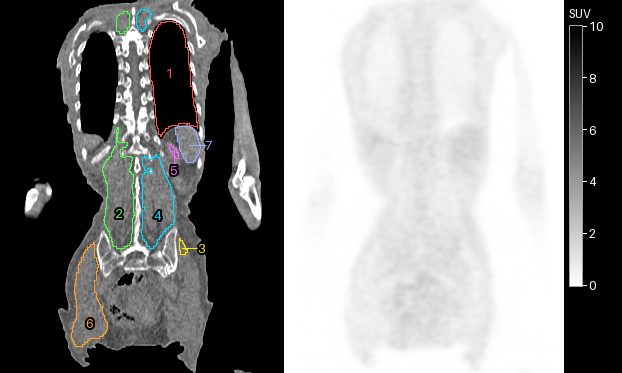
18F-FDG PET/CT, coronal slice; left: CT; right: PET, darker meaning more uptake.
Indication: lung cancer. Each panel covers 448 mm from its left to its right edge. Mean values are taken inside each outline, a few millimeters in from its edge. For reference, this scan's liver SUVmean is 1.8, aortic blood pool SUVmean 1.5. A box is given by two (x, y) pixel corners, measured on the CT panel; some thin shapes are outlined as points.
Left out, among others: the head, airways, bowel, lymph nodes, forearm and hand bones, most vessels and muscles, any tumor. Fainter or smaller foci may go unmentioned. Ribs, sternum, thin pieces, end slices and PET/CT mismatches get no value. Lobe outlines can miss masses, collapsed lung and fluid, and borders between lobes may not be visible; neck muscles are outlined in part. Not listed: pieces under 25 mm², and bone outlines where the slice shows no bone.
The plane lies in the back part of the trunk.
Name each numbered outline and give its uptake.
1: left lower lobe, SUVmean 0.5, well below the liver
2: right deep back muscles, SUVmean 0.9
3: left gluteus medius
4: left deep back muscles, SUVmean 0.9
5: left kidney
6: right gluteus maximus, SUVmean 0.7
7: spleen, SUVmean 1.6, similar to the liver
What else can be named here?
Liver: (85, 135)-(99, 149)
Right lower lobe: (79, 34)-(116, 138); SUVmean 0.5, well below the liver
Left gluteus maximus: (164, 253)-(202, 346); SUVmean 0.8
Left ilium: (162, 227)-(176, 273); SUVmean 1.3
Right ilium: (97, 231)-(110, 265); SUVmean 1.1
Sacrum: (102, 242)-(167, 276); SUVmean 1.3
Left humerus: (232, 156)-(245, 190); SUVmean 0.7
Right humerus: (47, 189)-(49, 192)
Left scapula: outline (175, 2) (176, 2) (176, 5) (178, 7) (178, 8) (179, 9) (182, 9) (182, 10) (183, 11) (189, 11) (189, 14) (190, 15) (191, 15) (191, 16) (192, 17) (193, 17) (193, 20) (195, 22) (195, 27) (196, 28) (196, 33) (198, 36) (200, 36) (201, 37) (202, 37) (202, 38) (204, 41) (203, 44) (202, 44) (201, 45) (200, 48) (199, 48) (199, 47) (198, 46) (197, 46) (197, 39) (196, 38) (196, 30) (193, 25) (193, 22) (192, 21) (191, 21) (191, 19) (190, 18) (190, 17) (189, 16) (187, 16) (187, 15) (186, 14) (185, 14) (185, 13) (184, 12) (180, 12) (180, 11) (179, 10) (177, 10) (177, 9) (176, 8) (174, 8) (174, 4) (175, 3)
Right scapula: outline (83, 24) (83, 31) (79, 31) (78, 35) (73, 41) (75, 43) (75, 48) (72, 52) (74, 65) (70, 65) (68, 56) (72, 51) (73, 39) (78, 31) (78, 28)
Vertebrae (parts of 15 levels): (132, 7)-(134, 12) and (131, 17)-(134, 23) and (147, 21)-(150, 23) and (127, 26)-(138, 35) and (116, 34)-(146, 48) and (122, 45)-(127, 55) and (137, 45)-(141, 55) and (125, 64)-(129, 72) and (139, 64)-(141, 70) and (123, 79)-(130, 93) and (141, 79)-(145, 87) and (122, 92)-(130, 111) and (141, 94)-(145, 104) and (137, 107)-(147, 132) and (121, 109)-(134, 132) and (122, 133)-(126, 140) and (144, 133)-(149, 140) and (128, 135)-(145, 153) and (144, 148)-(150, 158) and (122, 150)-(124, 155) and (160, 150)-(162, 155) and (134, 157)-(140, 171) and (135, 176)-(139, 192) and (135, 195)-(140, 213) and (134, 214)-(139, 228) and (134, 229)-(138, 241); SUVmean 1.3
Right ribs: (89, 21)-(99, 27) and (109, 32)-(115, 38) and (78, 41)-(85, 55) and (116, 47)-(121, 55) and (119, 60)-(123, 70) and (76, 64)-(80, 76) and (118, 75)-(123, 85) and (76, 82)-(78, 93) and (116, 94)-(121, 102) and (75, 101)-(78, 110) and (113, 114)-(118, 123) and (76, 118)-(80, 130) and (92, 146)-(108, 162) and (83, 148)-(85, 158)
Left ribs: outline (160, 15) (173, 15) (174, 17) (178, 17) (185, 22) (185, 25) (189, 31) (178, 21) (158, 20) (157, 17) and (147, 30)-(151, 36) and (188, 43)-(193, 53) and (143, 45)-(147, 53) and (143, 58)-(147, 68) and (190, 62)-(194, 76) and (146, 75)-(149, 83) and (191, 82)-(196, 95) and (147, 92)-(151, 100) and (196, 105)-(200, 113) and (149, 111)-(153, 117) and (199, 127)-(204, 140) and (154, 135)-(159, 143) and (198, 159)-(202, 168)